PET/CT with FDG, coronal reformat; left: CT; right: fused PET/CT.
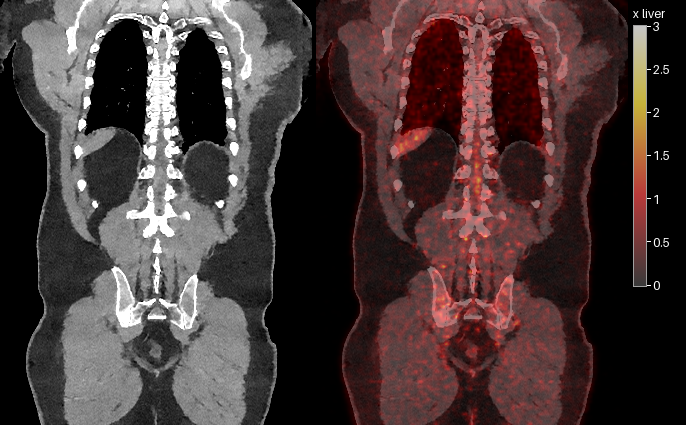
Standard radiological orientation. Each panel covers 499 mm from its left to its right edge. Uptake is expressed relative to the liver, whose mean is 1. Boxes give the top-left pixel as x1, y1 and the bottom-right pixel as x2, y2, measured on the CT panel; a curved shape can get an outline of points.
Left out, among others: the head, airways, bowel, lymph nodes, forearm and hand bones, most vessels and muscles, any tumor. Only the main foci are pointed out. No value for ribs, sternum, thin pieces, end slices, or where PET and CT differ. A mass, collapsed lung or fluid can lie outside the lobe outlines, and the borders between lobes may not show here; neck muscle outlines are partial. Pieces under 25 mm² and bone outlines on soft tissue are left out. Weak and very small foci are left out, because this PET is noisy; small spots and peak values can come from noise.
The plane lies in the back part of the trunk.
Anatomy and uptake:
Liver: x1=82 y1=126 x2=115 y2=151; here 1.0 times the whole liver's mean
Left lower lobe: x1=177 y1=32 x2=226 y2=150; mean uptake 0.4 times the liver's
Right lower lobe: x1=86 y1=46 x2=146 y2=141; mean uptake 0.4 times the liver's
Left upper lobe: outline 194,27 202,27 206,31 207,36 214,42 215,46 208,44 198,34 191,31 194,29
Right upper lobe: x1=94 y1=17 x2=144 y2=61; mean uptake 0.5 times the liver's
Left deep back muscles: x1=161 y1=212 x2=211 y2=299 and x1=168 y1=0 x2=187 y2=21; mean uptake 0.4 times the liver's
Right deep back muscles: x1=115 y1=229 x2=153 y2=299 and x1=141 y1=0 x2=161 y2=20; mean uptake 0.5 times the liver's
Left gluteus maximus: x1=173 y1=299 x2=246 y2=424; mean uptake 0.3 times the liver's
Right gluteus maximus: x1=65 y1=296 x2=139 y2=424; mean uptake 0.3 times the liver's
Left gluteus medius: x1=199 y1=284 x2=213 y2=299
Right gluteus medius: x1=96 y1=270 x2=116 y2=308; mean uptake 0.3 times the liver's
Left ilium: x1=180 y1=272 x2=197 y2=328; mean uptake 0.7 times the liver's
Right ilium: x1=112 y1=265 x2=132 y2=325; mean uptake 0.8 times the liver's
Sacrum: x1=129 y1=297 x2=153 y2=324 and outline 160,297 171,304 172,302 176,304 177,308 181,311 183,326 174,323 171,312 166,308 165,304 161,303 and x1=147 y1=309 x2=165 y2=318; mean uptake 0.6 times the liver's
Left scapula: outline 212,0 229,0 225,1 223,9 226,15 237,21 242,29 243,49 251,56 251,69 244,78 240,72 243,69 246,55 241,49 240,31 237,26 226,18 224,12 213,4; mean uptake 0.6 times the liver's
Right scapula: outline 84,0 89,0 85,2 79,12 78,24 74,35 75,46 69,51 66,29 69,25 75,23 77,10; mean uptake 0.3 times the liver's
Vertebrae (parts of 17 levels): x1=161 y1=1 x2=167 y2=8 and x1=158 y1=12 x2=167 y2=20 and x1=144 y1=15 x2=183 y2=34 and x1=152 y1=31 x2=158 y2=41 and x1=166 y1=34 x2=174 y2=41 and x1=164 y1=46 x2=169 y2=61 and x1=152 y1=49 x2=158 y2=63 and x1=149 y1=65 x2=171 y2=78 and x1=149 y1=80 x2=171 y2=94 and x1=149 y1=96 x2=171 y2=109 and x1=149 y1=111 x2=170 y2=125 and x1=161 y1=127 x2=170 y2=139 and x1=149 y1=129 x2=158 y2=141 and x1=165 y1=144 x2=171 y2=155 and x1=147 y1=145 x2=155 y2=159 and x1=166 y1=164 x2=173 y2=176 and x1=147 y1=165 x2=153 y2=176 and x1=147 y1=185 x2=151 y2=198 and x1=166 y1=185 x2=173 y2=198 and outline 149,202 153,205 151,210 154,215 163,215 166,204 169,204 177,214 185,210 188,211 189,218 168,215 165,219 167,222 167,234 161,231 159,223 155,225 153,233 149,234 147,233 148,216 132,218 127,215 127,211 133,209 143,210 and x1=143 y1=226 x2=146 y2=235 and x1=168 y1=227 x2=173 y2=235 and x1=152 y1=237 x2=160 y2=251 and x1=154 y1=256 x2=160 y2=273 and x1=154 y1=275 x2=158 y2=289; mean uptake 0.6 times the liver's
Right ribs: x1=108 y1=14 x2=143 y2=23 and x1=96 y1=29 x2=105 y2=39 and x1=143 y1=31 x2=150 y2=38 and x1=90 y1=44 x2=98 y2=51 and x1=146 y1=46 x2=151 y2=54 and x1=87 y1=60 x2=93 y2=69 and x1=148 y1=61 x2=151 y2=70 and x1=147 y1=75 x2=150 y2=85 and x1=85 y1=77 x2=92 y2=88 and x1=146 y1=91 x2=149 y2=99 and x1=84 y1=97 x2=90 y2=108 and x1=146 y1=106 x2=149 y2=116 and x1=79 y1=120 x2=85 y2=130 and x1=144 y1=122 x2=149 y2=133 and x1=143 y1=145 x2=146 y2=154 and x1=75 y1=146 x2=81 y2=156 and x1=139 y1=169 x2=145 y2=178 and x1=77 y1=180 x2=85 y2=190 and x1=92 y1=200 x2=97 y2=205
Left ribs: x1=192 y1=17 x2=208 y2=23 and x1=207 y1=31 x2=220 y2=38 and x1=177 y1=32 x2=185 y2=39 and x1=218 y1=46 x2=226 y2=54 and x1=171 y1=47 x2=178 y2=55 and x1=222 y1=60 x2=229 y2=70 and x1=170 y1=61 x2=174 y2=70 and x1=169 y1=75 x2=174 y2=86 and x1=222 y1=79 x2=229 y2=88 and x1=170 y1=92 x2=174 y2=100 and x1=225 y1=97 x2=231 y2=108 and x1=170 y1=106 x2=174 y2=116 and x1=226 y1=119 x2=234 y2=129 and x1=171 y1=126 x2=177 y2=134 and x1=230 y1=142 x2=237 y2=154 and x1=172 y1=146 x2=178 y2=154 and x1=175 y1=170 x2=181 y2=178 and x1=228 y1=174 x2=236 y2=185 and x1=214 y1=200 x2=222 y2=206